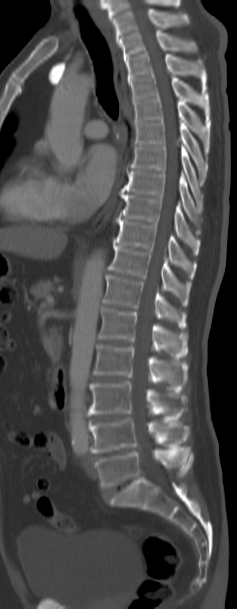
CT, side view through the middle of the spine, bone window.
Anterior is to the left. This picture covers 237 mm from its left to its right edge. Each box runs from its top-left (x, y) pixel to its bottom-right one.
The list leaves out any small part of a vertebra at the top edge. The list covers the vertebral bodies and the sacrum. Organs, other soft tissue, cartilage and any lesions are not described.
Vertebral levels from the top down:
- C7: (103, 0) to (127, 14) (cut by the top edge)
- T1: (115, 14) to (134, 32)
- T2: (120, 34) to (141, 53)
- T3: (127, 54) to (150, 75)
- T4: (129, 78) to (157, 98)
- T5: (135, 99) to (161, 119)
- T6: (137, 123) to (164, 143)
- T7: (134, 147) to (166, 170)
- T8: (128, 173) to (164, 194)
- T9: (124, 198) to (161, 221)
- T10: (119, 222) to (155, 248)
- T11: (112, 249) to (149, 275)
- T12: (105, 277) to (141, 307)
- L1: (100, 309) to (136, 338)
- L2: (95, 345) to (133, 374)
- L3: (90, 383) to (131, 413)
- L4: (93, 419) to (136, 452)
- L5: (97, 453) to (138, 485)
- Sacrum and coccyx: (109, 477) to (211, 590)